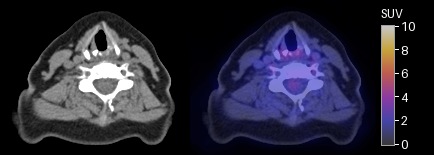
18F-FDG PET/CT, axial slice; left: CT; right: fused PET/CT.
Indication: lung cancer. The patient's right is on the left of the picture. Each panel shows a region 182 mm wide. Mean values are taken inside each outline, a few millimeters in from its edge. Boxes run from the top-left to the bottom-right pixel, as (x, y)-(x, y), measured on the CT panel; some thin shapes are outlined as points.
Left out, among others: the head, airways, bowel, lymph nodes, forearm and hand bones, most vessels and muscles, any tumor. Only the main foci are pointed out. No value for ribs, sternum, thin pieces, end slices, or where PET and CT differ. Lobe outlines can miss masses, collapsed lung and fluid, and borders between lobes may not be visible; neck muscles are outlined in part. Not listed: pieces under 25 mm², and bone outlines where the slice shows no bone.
The slice passes through the middle of the neck.
| Structure | Location |
|---|---|
| left deep back muscles (part) | (117, 102)-(127, 111) |
| cervical vertebrae (parts of two levels) | outline (103, 63) (118, 68) (127, 63) (127, 70) (133, 74) (126, 76) (126, 71) (121, 68) (119, 73) (122, 78) (106, 76) (92, 79) (91, 85) (103, 99) (94, 91) (83, 91) (80, 88) (91, 82) (90, 71) (87, 70) (83, 78) (77, 77) (83, 72) (80, 66) (91, 69) and (109, 80)-(131, 110) and (80, 80)-(90, 85) and (100, 94)-(111, 101) |